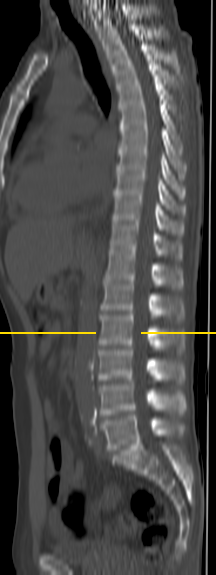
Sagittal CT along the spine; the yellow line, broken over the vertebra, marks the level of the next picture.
The line crosses the L2 vertebral body.
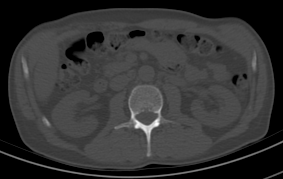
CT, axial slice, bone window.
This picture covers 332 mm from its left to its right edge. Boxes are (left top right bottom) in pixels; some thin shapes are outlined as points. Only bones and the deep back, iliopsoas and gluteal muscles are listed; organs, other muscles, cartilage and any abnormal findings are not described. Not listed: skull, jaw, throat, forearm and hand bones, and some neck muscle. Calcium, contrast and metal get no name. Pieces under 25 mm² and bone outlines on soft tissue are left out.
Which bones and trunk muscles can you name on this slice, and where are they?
L2 vertebra at outline 142,85 158,89 162,98 159,113 167,121 151,129 150,155 147,155 147,136 141,128 115,128 130,120 130,94 135,87. Right 11th rib at (43 116 49 126). The left deep back muscles are at (153 124 207 156). Right deep back muscles: (88 130 145 160). Left psoas at (163 84 179 115). Right psoas at (110 93 124 121).